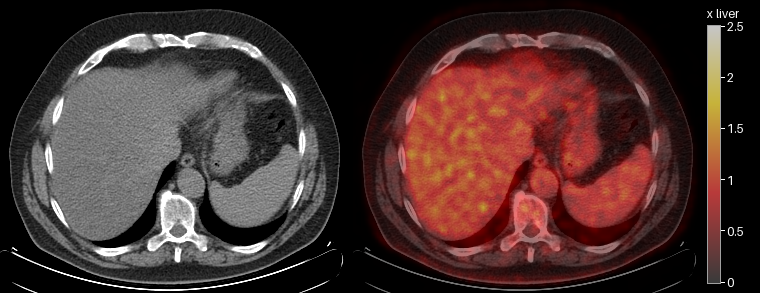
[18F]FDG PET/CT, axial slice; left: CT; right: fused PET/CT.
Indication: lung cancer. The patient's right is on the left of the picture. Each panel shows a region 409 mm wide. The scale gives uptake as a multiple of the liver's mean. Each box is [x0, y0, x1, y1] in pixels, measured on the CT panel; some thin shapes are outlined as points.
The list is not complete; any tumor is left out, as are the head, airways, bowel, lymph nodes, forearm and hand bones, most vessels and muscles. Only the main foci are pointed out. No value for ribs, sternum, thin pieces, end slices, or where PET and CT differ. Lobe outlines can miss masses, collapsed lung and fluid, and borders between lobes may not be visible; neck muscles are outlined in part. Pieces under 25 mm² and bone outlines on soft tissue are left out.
Level of the lung bases and upper abdomen.
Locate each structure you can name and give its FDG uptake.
Outlined structures:
- Liver: [53, 65, 192, 240]; here 1.0 times the whole liver's mean
- Left lower lobe: outline 205,193 210,211 222,223 232,228 260,228 283,216 283,220 262,240 251,243 223,240 209,231 202,222 200,207; mean uptake 0.5 times the liver's
- Right lower lobe: outline 155,193 154,219 148,231 136,240 122,245 103,246 95,242 109,241 130,229 145,213 and [156, 162, 172, 191]
- Spleen: [209, 145, 298, 225]; mean uptake 0.9 times the liver's
- Stomach: [210, 104, 249, 176]; mean uptake 0.8 times the liver's
- Right ventricle: [184, 73, 233, 113]
- Aorta: [177, 168, 204, 197]; mean uptake 0.9 times the liver's
- Inferior vena cava: [159, 139, 180, 165]; mean uptake 0.9 times the liver's
- Left deep back muscles: [182, 245, 226, 264]; mean uptake 0.3 times the liver's
- Right deep back muscles: [127, 245, 172, 264]; mean uptake 0.3 times the liver's
- Sternum: [160, 35, 188, 46]
- Vertebrae (parts of two levels): [148, 193, 206, 250] and [175, 247, 180, 258]; mean uptake 0.9 times the liver's
- Right ribs: [79, 59, 94, 73] and [53, 98, 62, 123] and [45, 146, 52, 172] and [51, 199, 67, 226] and [96, 247, 129, 255]
- Left ribs: [282, 83, 295, 105] and [300, 131, 304, 153] and [292, 182, 302, 207] and [234, 242, 265, 252]